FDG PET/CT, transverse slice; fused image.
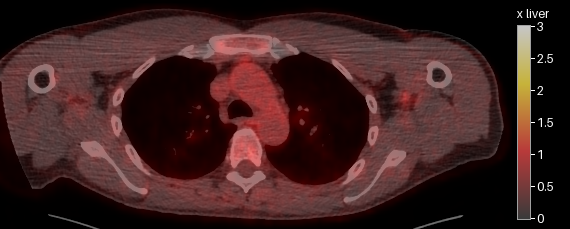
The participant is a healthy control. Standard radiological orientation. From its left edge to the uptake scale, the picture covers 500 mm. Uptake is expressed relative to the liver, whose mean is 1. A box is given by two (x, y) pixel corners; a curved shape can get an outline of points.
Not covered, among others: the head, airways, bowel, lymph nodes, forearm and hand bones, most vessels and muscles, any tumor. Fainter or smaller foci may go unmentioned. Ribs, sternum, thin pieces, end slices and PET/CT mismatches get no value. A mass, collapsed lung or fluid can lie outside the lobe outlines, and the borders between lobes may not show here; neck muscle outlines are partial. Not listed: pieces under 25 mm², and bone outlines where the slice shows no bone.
The slice passes through the chest.
The lower lobe of the left lung is at (265, 144)-(343, 183), about 0.3 x liver. Lower lobe of the right lung: outline (224, 143) (223, 155) (214, 168) (194, 177) (176, 177) (181, 170). Upper lobe of the left lung, (273, 57)-(367, 171), about 0.2 x liver. Upper lobe of the right lung, (123, 60)-(234, 175), about 0.2 x liver. The aorta is at (233, 67)-(289, 143), about 0.8 x liver. Left paraspinal muscles, (251, 182)-(285, 206), about 0.5 x liver. Right paraspinal muscles (206, 182)-(242, 203): about 0.5 x liver. Left humerus (426, 61)-(451, 87): about 0.2 x liver. Right humerus (28, 64)-(55, 93): about 0.2 x liver. The left scapula is at outline (393, 150) (404, 152) (402, 160) (396, 165) (385, 168) (364, 193) (355, 199) (345, 201) (346, 197) (359, 194) (370, 184). The right scapula is at outline (92, 140) (103, 148) (130, 183) (146, 191) (141, 193) (132, 189) (107, 160) (90, 155) (83, 148) (82, 142). Sternum: (210, 34)-(272, 54). Vertebra (231, 130)-(260, 166) and (226, 173)-(263, 192): about 0.9 x liver. Right ribs at (178, 45)-(193, 57) and (134, 58)-(154, 77) and (114, 88)-(123, 104) and (112, 116)-(120, 135) and (126, 145)-(148, 174). Left ribs: (332, 59)-(350, 78) and (366, 94)-(376, 112) and (368, 127)-(377, 144) and (343, 159)-(364, 183).